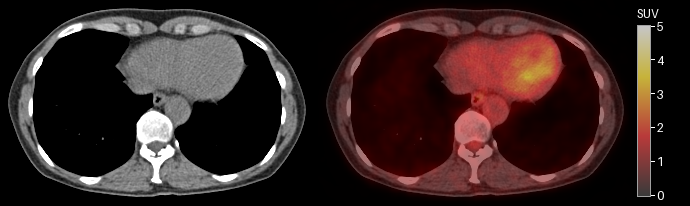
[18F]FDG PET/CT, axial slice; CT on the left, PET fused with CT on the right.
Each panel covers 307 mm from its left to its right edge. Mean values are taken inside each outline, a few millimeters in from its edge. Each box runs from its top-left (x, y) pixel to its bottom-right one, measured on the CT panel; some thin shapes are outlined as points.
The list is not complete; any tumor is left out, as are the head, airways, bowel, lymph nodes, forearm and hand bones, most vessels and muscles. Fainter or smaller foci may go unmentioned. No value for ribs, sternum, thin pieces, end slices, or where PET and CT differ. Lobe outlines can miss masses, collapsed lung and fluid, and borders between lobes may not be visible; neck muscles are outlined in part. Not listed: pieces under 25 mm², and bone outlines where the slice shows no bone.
Thoracic level.
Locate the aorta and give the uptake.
At (164, 96) to (191, 124); SUVmean 1.5.
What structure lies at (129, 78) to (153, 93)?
Inferior vena cava.
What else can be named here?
Myocardium: outline (217, 36) (236, 39) (243, 53) (242, 72) (236, 84) (222, 97) (198, 100) (190, 97) (178, 84) (190, 62); SUVmean 2.1
Right lower lobe: (33, 51) to (151, 175); SUVmean 0.5
Vertebrae (parts of two levels): (137, 111) to (171, 154) and (158, 144) to (173, 154) and (141, 153) to (173, 181)
Right atrium: (126, 58) to (149, 80)
Right ventricle: (138, 36) to (216, 84); SUVmean 1.6
Left ventricle: (197, 41) to (237, 87); SUVmean 2.5
Left deep back muscles: (161, 159) to (206, 184); SUVmean 0.7
Right ribs: (60, 24) to (77, 37) and (33, 58) to (42, 73) and (29, 98) to (31, 115) and (38, 144) to (52, 164) and (80, 178) to (99, 183)
Right middle lobe: (49, 30) to (126, 64); SUVmean 0.5
Left upper lobe: (238, 36) to (266, 63)
Left lower lobe: (175, 61) to (280, 174); SUVmean 0.4
Left ribs: (246, 34) to (265, 49) and (277, 71) to (285, 86) and (281, 107) to (285, 123) and (261, 145) to (274, 163) and (214, 175) to (237, 180)
Right deep back muscles: (110, 161) to (151, 186); SUVmean 0.8